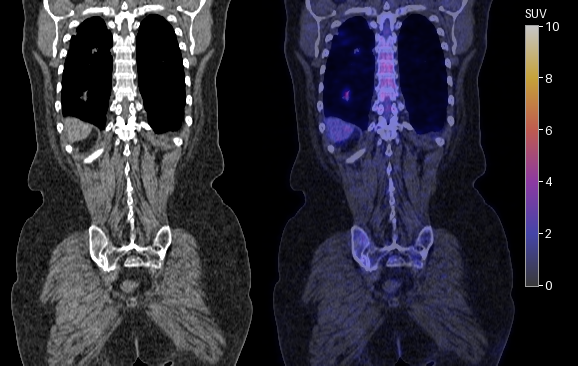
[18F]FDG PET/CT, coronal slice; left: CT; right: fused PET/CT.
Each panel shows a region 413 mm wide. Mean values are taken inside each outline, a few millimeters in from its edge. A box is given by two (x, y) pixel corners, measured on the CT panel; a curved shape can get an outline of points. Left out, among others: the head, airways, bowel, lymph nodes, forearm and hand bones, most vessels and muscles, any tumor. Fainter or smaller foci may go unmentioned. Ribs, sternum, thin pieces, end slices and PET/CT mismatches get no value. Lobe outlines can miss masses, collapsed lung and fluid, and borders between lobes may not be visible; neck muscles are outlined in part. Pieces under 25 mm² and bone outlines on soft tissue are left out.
The plane lies in the back part of the trunk.
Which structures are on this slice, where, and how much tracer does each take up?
[{"structure": "liver", "location": "(64, 118)-(91, 140)", "uptake": "SUVmean 2.2"}, {"structure": "left lower lobe", "location": "(136, 21)-(184, 130)", "uptake": "SUVmean 0.5, well below the liver"}, {"structure": "right lower lobe", "location": "(62, 32)-(110, 127)", "uptake": "SUVmean 0.7, well below the liver"}, {"structure": "left upper lobe", "location": "(146, 15)-(171, 29)"}, {"structure": "right upper lobe", "location": "(73, 17)-(107, 40)", "uptake": "SUVmean 0.7, well below the liver"}, {"structure": "left deep back muscles", "location": "(130, 133)-(171, 245) and (127, 0)-(145, 10)", "uptake": "SUVmean 0.6"}, {"structure": "right deep back muscles", "location": "(83, 145)-(129, 245) and (102, 0)-(121, 14)", "uptake": "SUVmean 0.6"}, {"structure": "left gluteus maximus", "location": "(148, 231)-(211, 354)", "uptake": "SUVmean 0.5"}, {"structure": "right gluteus maximus", "location": "(48, 233)-(116, 365)", "uptake": "SUVmean 0.5"}, {"structure": "left ilium", "location": "(154, 225)-(170, 258)", "uptake": "SUVmean 1.3"}, {"structure": "right ilium", "location": "(89, 225)-(107, 267)", "uptake": "SUVmean 1.7"}, {"structure": "sacrum", "location": "(104, 235)-(160, 271)", "uptake": "SUVmean 1.4"}, {"structure": "left scapula", "location": "outline (201, 0) (204, 0) (204, 3) (193, 17) (191, 24) (191, 35) (193, 39) (191, 53) (191, 17) (185, 12) (178, 10) (178, 8) (183, 9) (184, 11) (195, 11) (199, 7)"}, {"structure": "right scapula", "location": "outline (43, 0) (46, 0) (47, 7) (55, 17) (57, 17) (58, 15) (60, 15) (61, 17) (62, 13) (64, 15) (68, 15) (72, 11) (71, 16) (69, 16) (66, 20) (62, 20) (61, 18) (59, 18) (56, 23) (56, 42) (54, 55) (53, 55) (53, 41) (54, 38) (56, 37) (56, 28) (52, 17) (45, 10)"}, {"structure": "vertebrae (parts of 16 levels)", "location": "(122, 2)-(126, 8) and (107, 8)-(112, 16) and (115, 8)-(141, 20) and (115, 21)-(121, 29) and (127, 21)-(132, 29) and (115, 36)-(131, 50) and (115, 51)-(131, 61) and (114, 62)-(132, 76) and (115, 75)-(133, 89) and (115, 90)-(132, 102) and (130, 103)-(135, 119) and (115, 105)-(120, 113) and (112, 116)-(140, 140) and (115, 139)-(118, 144) and (134, 139)-(136, 142) and (123, 145)-(129, 155) and (125, 163)-(129, 174) and (127, 178)-(131, 190) and (127, 193)-(131, 204) and (127, 206)-(132, 219) and (130, 220)-(132, 228)", "uptake": "SUVmean 2.9"}, {"structure": "right ribs", "location": "(85, 8)-(107, 14) and (69, 21)-(77, 27) and (109, 21)-(114, 27) and (113, 32)-(115, 40) and (64, 34)-(70, 42) and (61, 49)-(65, 57) and (59, 66)-(63, 74) and (57, 83)-(61, 93) and (55, 101)-(60, 112) and (110, 101)-(115, 112) and (57, 122)-(61, 132) and (106, 122)-(112, 130) and (66, 145)-(71, 151) and (85, 150)-(101, 162)"}, {"structure": "left ribs", "location": "(141, 6)-(161, 12) and (167, 15)-(174, 22) and (133, 23)-(138, 29) and (174, 28)-(180, 35) and (131, 34)-(134, 40) and (179, 43)-(184, 50) and (183, 58)-(187, 68) and (185, 77)-(189, 85) and (186, 96)-(190, 104) and (135, 101)-(140, 110) and (185, 116)-(190, 125) and (140, 122)-(150, 129) and (172, 137)-(180, 144)"}]